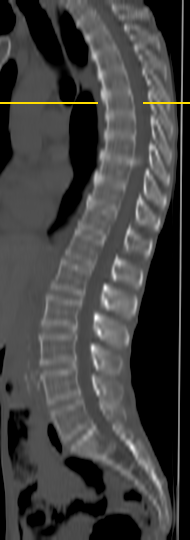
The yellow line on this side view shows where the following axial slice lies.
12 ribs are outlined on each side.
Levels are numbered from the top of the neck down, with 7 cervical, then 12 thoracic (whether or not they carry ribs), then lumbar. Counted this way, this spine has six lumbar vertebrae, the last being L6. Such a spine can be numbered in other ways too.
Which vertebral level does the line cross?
The line crosses the T7 vertebral body.
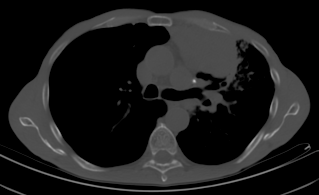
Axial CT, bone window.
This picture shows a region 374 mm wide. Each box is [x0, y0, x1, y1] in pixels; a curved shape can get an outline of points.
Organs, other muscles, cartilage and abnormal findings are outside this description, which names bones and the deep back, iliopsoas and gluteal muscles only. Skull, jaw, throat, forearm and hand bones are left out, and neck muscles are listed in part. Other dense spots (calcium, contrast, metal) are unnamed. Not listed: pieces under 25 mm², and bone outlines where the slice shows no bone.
On this slice:
Part of T6: [161, 173, 166, 180]
T7 vertebra: [149, 124, 175, 154] and [142, 160, 181, 172]
Left 3rd rib: [211, 24, 228, 32]
Left 4th rib: [254, 43, 268, 55]
Left 5th rib: [271, 70, 279, 84]
Left 6th rib: [269, 99, 277, 117]
Left 7th rib: [236, 132, 262, 162]
Right 3rd rib: [95, 24, 102, 27]
Right 4th rib: [50, 45, 65, 62]
Right 5th rib: [43, 86, 48, 107]
Right 6th rib: [51, 124, 61, 143]
Right 7th rib: [75, 157, 103, 170]
Sternum: [148, 15, 171, 26]
Left scapula: outline 294,103 299,107 297,113 287,115 273,135 266,140 262,140 267,133 272,132 280,125 284,115
Right scapula: outline 21,117 29,118 37,126 40,134 54,148 61,149 66,154 59,154 51,149 42,140 38,131 33,126 25,126 20,122
Left deep back muscles: [168, 169, 195, 181]
Right deep back muscles: [133, 169, 159, 182]